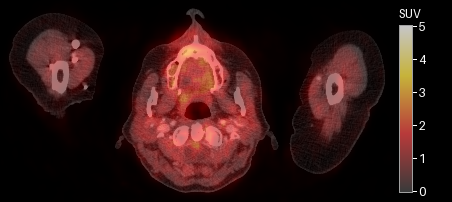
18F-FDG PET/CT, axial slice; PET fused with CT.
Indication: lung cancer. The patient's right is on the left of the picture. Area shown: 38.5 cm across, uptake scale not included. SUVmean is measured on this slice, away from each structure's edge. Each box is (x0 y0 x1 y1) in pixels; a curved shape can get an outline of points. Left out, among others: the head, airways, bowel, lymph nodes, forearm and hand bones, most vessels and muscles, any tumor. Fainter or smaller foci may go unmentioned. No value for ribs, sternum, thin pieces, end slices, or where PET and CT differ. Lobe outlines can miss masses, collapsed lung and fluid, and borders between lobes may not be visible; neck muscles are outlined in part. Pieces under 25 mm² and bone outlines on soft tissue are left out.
Level of the upper cervical spine.
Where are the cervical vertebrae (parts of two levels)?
At (173 126 187 145) and (206 127 221 145) and (191 127 202 140) and (231 133 238 138).
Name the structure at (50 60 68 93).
Right humerus, SUVmean 0.7.
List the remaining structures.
Left humerus: (326 72 342 104); SUVmean 0.8